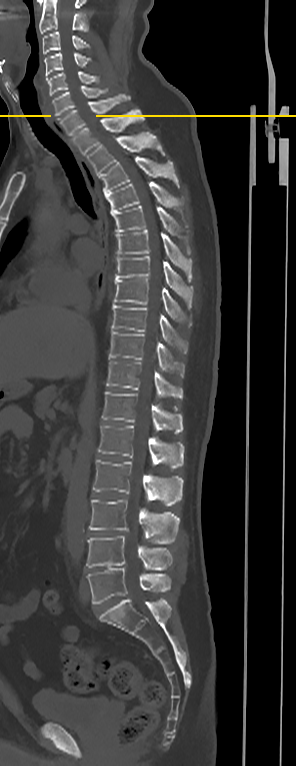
Sagittal CT along the spine; the yellow line, broken over the vertebra, marks the level of the next picture.
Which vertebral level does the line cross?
The slice is at C7.
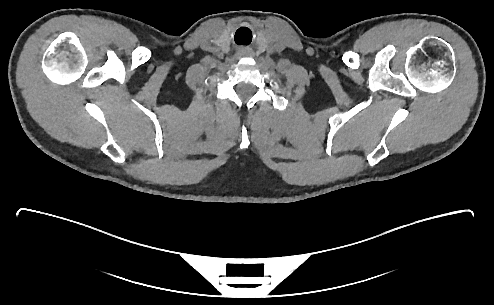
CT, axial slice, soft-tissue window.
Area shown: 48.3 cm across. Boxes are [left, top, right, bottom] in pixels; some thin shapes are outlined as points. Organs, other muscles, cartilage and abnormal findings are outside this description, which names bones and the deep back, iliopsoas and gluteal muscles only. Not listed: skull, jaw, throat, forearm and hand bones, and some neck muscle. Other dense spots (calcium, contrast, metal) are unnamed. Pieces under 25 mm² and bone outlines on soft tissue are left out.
The C7 vertebra is at [208, 68, 275, 85] and [221, 91, 235, 100] and [251, 94, 264, 104]. Part of T1: [259, 89, 286, 110] and [241, 112, 247, 150] and [202, 91, 221, 108]. The left clavicle is at [342, 49, 358, 67]. Right clavicle: [133, 45, 152, 65]. The left humerus is at [405, 35, 456, 93]. The right humerus is at [41, 29, 89, 87]. The left scapula is at [370, 45, 418, 97] and outline 368,101 372,105 347,123 336,135 335,147 330,154 330,135 333,130 331,120 336,115 346,120 and [367, 137, 387, 166] and [387, 106, 407, 131]. Right scapula: [79, 43, 126, 90] and outline 89,103 97,103 103,109 115,139 129,154 126,162 115,162 104,153 105,146 110,142 109,129 85,108 and outline 133,103 152,115 157,124 160,132 160,159 150,143 150,131 152,130 150,123. Left paraspinal muscles at [250, 106, 280, 148]. Right paraspinal muscles at [207, 103, 237, 145].